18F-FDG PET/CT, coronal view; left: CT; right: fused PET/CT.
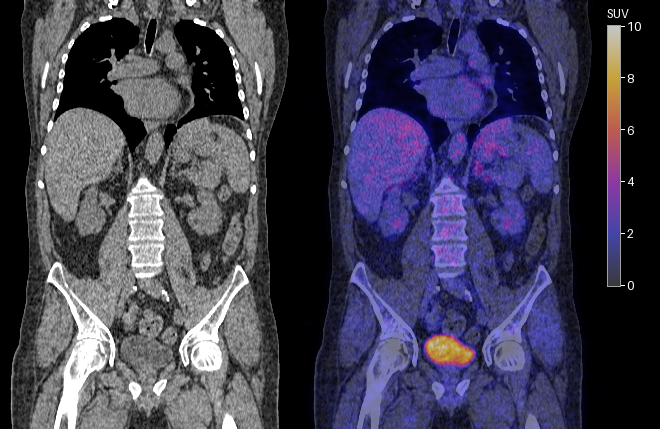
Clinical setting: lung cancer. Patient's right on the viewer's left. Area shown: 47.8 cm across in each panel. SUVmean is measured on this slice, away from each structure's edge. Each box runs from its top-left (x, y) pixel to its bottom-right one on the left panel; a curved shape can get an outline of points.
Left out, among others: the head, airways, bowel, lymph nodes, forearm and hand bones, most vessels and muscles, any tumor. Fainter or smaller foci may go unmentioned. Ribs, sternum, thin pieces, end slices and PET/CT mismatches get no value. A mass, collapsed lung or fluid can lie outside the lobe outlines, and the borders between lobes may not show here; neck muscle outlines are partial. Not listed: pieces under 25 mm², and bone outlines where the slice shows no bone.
The plane lies in the middle of the trunk.
[{"structure": "left adrenal gland", "location": "(170, 161) to (182, 179)"}, {"structure": "right adrenal gland", "location": "(112, 154) to (122, 177)"}, {"structure": "urinary bladder", "location": "(121, 337) to (172, 366)", "uptake": "peak SUV 9.8 in this picture"}, {"structure": "left kidney", "location": "(187, 187) to (221, 235)", "uptake": "SUVmean about 2.1"}, {"structure": "right kidney", "location": "(75, 185) to (105, 235)", "uptake": "SUVmean about 2.2"}, {"structure": "liver", "location": "(45, 109) to (125, 220)", "uptake": "SUVmean about 2.5"}, {"structure": "left lower lobe", "location": "(165, 122) to (181, 145) and (201, 109) to (213, 117) and (232, 114) to (243, 119)"}, {"structure": "right lower lobe", "location": "outline (79, 86) (104, 88) (105, 90) (111, 90) (113, 94) (120, 97) (125, 115) (139, 120) (144, 129) (144, 134) (133, 149) (131, 149) (123, 129) (102, 111) (77, 106) (76, 108) (62, 111) (54, 119) (63, 90) (65, 88) (78, 88)", "uptake": "SUVmean about 0.7"}, {"structure": "right middle lobe", "location": "(63, 75) to (111, 89)", "uptake": "SUVmean about 0.7"}, {"structure": "left upper lobe", "location": "(175, 21) to (242, 113)", "uptake": "SUVmean about 0.7"}, {"structure": "right upper lobe", "location": "(63, 19) to (138, 80)", "uptake": "SUVmean about 0.6"}, {"structure": "pancreas", "location": "(186, 167) to (219, 188)", "uptake": "SUVmean about 2.0"}, {"structure": "spleen", "location": "(177, 120) to (249, 192)", "uptake": "SUVmean about 2.1"}, {"structure": "stomach", "location": "(173, 139) to (194, 160)", "uptake": "SUVmean about 3.4"}, {"structure": "left atrium", "location": "(124, 79) to (176, 115)", "uptake": "SUVmean about 2.0"}, {"structure": "aorta", "location": "(145, 129) to (163, 162) and (156, 39) to (174, 51)", "uptake": "SUVmean about 2.3"}, {"structure": "left iliac artery", "location": "(162, 290) to (165, 297)"}, {"structure": "left iliac vein", "location": "(139, 277) to (161, 297)", "uptake": "SUVmean about 1.7"}, {"structure": "left external iliac vein", "location": "(173, 307) to (182, 323)", "uptake": "SUVmean about 1.5"}, {"structure": "right iliac vein", "location": "(115, 272) to (133, 316)", "uptake": "SUVmean about 1.7"}, {"structure": "pulmonary artery", "location": "(113, 58) to (155, 78) and (166, 54) to (182, 70)", "uptake": "SUVmean about 1.8"}, {"structure": "left gluteus medius", "location": "(237, 285) to (257, 346)", "uptake": "SUVmean about 1.6"}, {"structure": "right gluteus medius", "location": "(36, 287) to (58, 353)", "uptake": "SUVmean about 1.3"}, {"structure": "left gluteus minimus", "location": "(222, 300) to (238, 351)", "uptake": "SUVmean about 1.7"}, {"structure": "right gluteus minimus", "location": "(56, 292) to (73, 344)", "uptake": "SUVmean about 1.2"}, {"structure": "left iliopsoas", "location": "outline (165, 200) (167, 200) (188, 245) (195, 286) (204, 288) (216, 287) (231, 272) (231, 282) (226, 291) (191, 327) (185, 325) (183, 313) (168, 278) (165, 252) (167, 238) (164, 229) (166, 212) (163, 209) and (211, 380) to (221, 396)", "uptake": "SUVmean about 1.1"}, {"structure": "right iliopsoas", "location": "(65, 208) to (127, 323)", "uptake": "SUVmean about 1.1"}, {"structure": "left ilium and acetabulum", "location": "outline (236, 264) (243, 270) (247, 277) (247, 282) (233, 294) (228, 303) (217, 326) (217, 342) (201, 342) (192, 351) (189, 349) (186, 354) (188, 362) (185, 366) (180, 357) (180, 345) (186, 333) (201, 318) (206, 316) (209, 309) (227, 291) (232, 282)", "uptake": "SUVmean about 1.6"}, {"structure": "left pubic bone", "location": "(153, 378) to (165, 396)", "uptake": "SUVmean about 1.9"}, {"structure": "right ilium and acetabulum", "location": "outline (54, 262) (61, 264) (62, 274) (67, 286) (88, 305) (111, 335) (114, 347) (111, 366) (109, 354) (107, 353) (106, 355) (107, 352) (103, 351) (97, 344) (94, 342) (79, 342) (77, 338) (79, 326) (67, 298) (58, 287) (52, 282) (48, 282) (49, 270)", "uptake": "SUVmean about 1.6"}, {"structure": "right pubic bone", "location": "(128, 382) to (139, 398)", "uptake": "SUVmean about 1.4"}, {"structure": "left clavicle", "location": "(187, 0) to (195, 5)"}, {"structure": "right clavicle", "location": "(108, 0) to (117, 5)"}, {"structure": "left femur", "location": "(190, 341) to (221, 370) and (222, 412) to (236, 428)", "uptake": "SUVmean about 0.8"}, {"structure": "right femur", "location": "(54, 337) to (105, 428)", "uptake": "SUVmean about 1.0"}, {"structure": "left scapula", "location": "(255, 64) to (260, 93)"}, {"structure": "right scapula", "location": "(41, 64) to (47, 85)"}, {"structure": "vertebrae (parts of five levels)", "location": "(132, 178) to (155, 192) and (128, 195) to (162, 216) and (128, 219) to (163, 239) and (128, 244) to (163, 265) and (135, 274) to (153, 276)", "uptake": "SUVmean about 2.6"}, {"structure": "right ribs", "location": "(99, 17) to (111, 20) and (81, 22) to (88, 31) and (68, 39) to (73, 48) and (62, 54) to (66, 63) and (59, 69) to (64, 78) and (57, 82) to (62, 93) and (52, 99) to (58, 110) and (48, 122) to (51, 130) and (41, 144) to (45, 153) and (38, 180) to (42, 186)"}, {"structure": "left ribs", "location": "(194, 19) to (205, 25) and (215, 30) to (222, 36) and (229, 47) to (233, 55) and (232, 60) to (237, 68) and (236, 73) to (240, 83) and (238, 90) to (243, 100) and (243, 107) to (247, 119) and (247, 129) to (250, 138) and (250, 150) to (253, 160) and (250, 185) to (254, 192)"}]